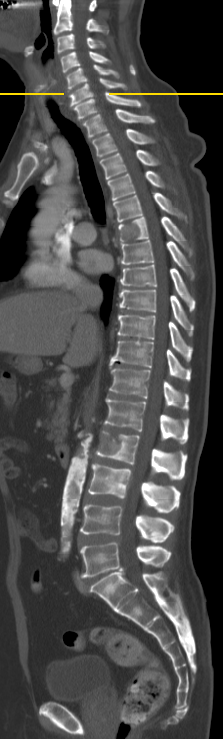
The yellow line on this side view shows where the following axial slice lies.
The slice is at C6.
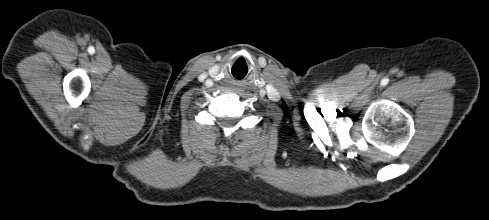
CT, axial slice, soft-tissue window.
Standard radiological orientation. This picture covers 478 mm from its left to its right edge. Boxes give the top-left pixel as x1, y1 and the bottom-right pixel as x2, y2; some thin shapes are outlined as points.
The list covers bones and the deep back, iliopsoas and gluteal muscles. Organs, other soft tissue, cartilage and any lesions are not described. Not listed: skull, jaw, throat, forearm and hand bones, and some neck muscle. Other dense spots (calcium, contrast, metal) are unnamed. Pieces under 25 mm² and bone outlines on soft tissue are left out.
| Structure | Location |
|---|---|
| C6 | x1=204 y1=92 x2=256 y2=115 and x1=197 y1=119 x2=213 y2=123 |
| part of C7 | x1=224 y1=116 x2=260 y2=134 and x1=195 y1=112 x2=214 y2=118 |
| left clavicle | outline 306,101 323,120 337,155 316,139 303,110 |
| left humerus | x1=362 y1=100 x2=413 y2=154 |
| right humerus | x1=63 y1=69 x2=90 y2=108 |
| left scapula | x1=335 y1=118 x2=371 y2=158 and x1=377 y1=164 x2=407 y2=181 |
| left paraspinal muscles (part) | x1=232 y1=133 x2=260 y2=163 |
| right paraspinal muscles (part) | x1=191 y1=127 x2=216 y2=157 |